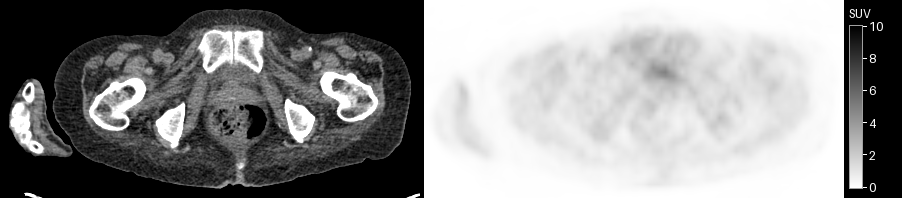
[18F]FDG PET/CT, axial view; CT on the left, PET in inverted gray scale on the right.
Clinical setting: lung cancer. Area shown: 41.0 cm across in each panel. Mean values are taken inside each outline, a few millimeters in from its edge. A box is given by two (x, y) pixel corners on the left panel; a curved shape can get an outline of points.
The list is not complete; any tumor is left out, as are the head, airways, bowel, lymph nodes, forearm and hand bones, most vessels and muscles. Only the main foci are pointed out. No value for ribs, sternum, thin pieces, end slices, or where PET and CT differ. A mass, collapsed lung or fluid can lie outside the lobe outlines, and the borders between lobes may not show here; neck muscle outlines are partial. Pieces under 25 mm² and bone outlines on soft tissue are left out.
Pelvic level.
Anatomy and uptake:
Urinary bladder: (219, 68)-(253, 80); peak SUV 4.9 in this picture
Left femoral artery: (303, 48)-(311, 56)
Right femoral artery: (153, 49)-(162, 60)
Left femoral vein: (292, 51)-(302, 59)
Left gluteus maximus: (257, 128)-(360, 167); SUVmean about 1.0
Right gluteus maximus: (113, 134)-(216, 168); SUVmean about 0.8
Left iliopsoas: (318, 52)-(339, 67); SUVmean about 1.6
Right iliopsoas: (126, 57)-(146, 73); SUVmean about 1.8
Left pubic bone: (235, 31)-(262, 71); SUVmean about 2.2
Left ischium: (284, 98)-(314, 142); SUVmean about 1.6
Right pubic bone: (198, 29)-(232, 73); SUVmean about 2.5
Right ischium: (157, 103)-(183, 148); SUVmean about 1.6
Left femur: (320, 71)-(377, 121); SUVmean about 1.3
Right femur: (89, 77)-(146, 130); SUVmean about 1.2